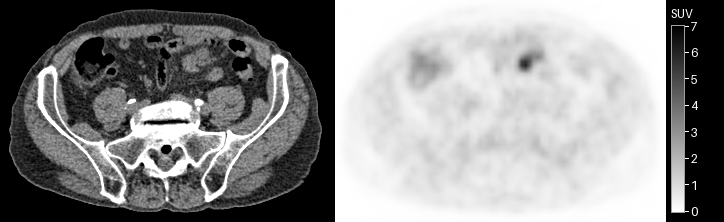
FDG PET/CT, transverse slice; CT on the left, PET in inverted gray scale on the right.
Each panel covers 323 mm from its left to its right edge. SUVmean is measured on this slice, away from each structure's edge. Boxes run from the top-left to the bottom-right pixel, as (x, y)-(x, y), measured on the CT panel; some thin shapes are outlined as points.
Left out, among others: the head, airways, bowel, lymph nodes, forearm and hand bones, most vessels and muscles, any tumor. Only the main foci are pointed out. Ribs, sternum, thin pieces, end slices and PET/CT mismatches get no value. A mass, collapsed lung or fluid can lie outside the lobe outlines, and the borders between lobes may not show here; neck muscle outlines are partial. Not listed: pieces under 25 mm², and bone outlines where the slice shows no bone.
Pelvis.
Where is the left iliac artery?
At (195, 99)-(209, 114).
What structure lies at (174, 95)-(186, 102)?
Left iliac vein.
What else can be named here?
Right deep back muscles: (129, 178)-(161, 205); SUVmean about 0.7
Right psoas: (95, 89)-(125, 125); SUVmean about 1.0
Left gluteus maximus: (230, 170)-(271, 194); SUVmean about 0.7
Right iliac artery: (127, 98)-(135, 105)
Right gluteus medius: outline (29, 107) (34, 107) (56, 135) (89, 161) (97, 175) (95, 180) (85, 179) (65, 168) (36, 145) (25, 120); SUVmean about 0.8
Left psoas: (209, 87)-(241, 122); SUVmean about 1.0
Left iliacus: outline (269, 75) (272, 79) (271, 108) (257, 125) (246, 131) (236, 131) (233, 127) (250, 114) (256, 99) (266, 95); SUVmean about 0.9
Right ilium: outline (52, 64) (57, 72) (55, 98) (63, 122) (87, 141) (103, 141) (106, 155) (125, 180) (123, 202) (113, 202) (101, 194) (101, 178) (92, 161) (52, 125) (39, 108) (38, 75); SUVmean about 0.9
Left deep back muscles: (172, 178)-(200, 206); SUVmean about 0.7
Right gluteus maximus: (55, 172)-(97, 195); SUVmean about 0.7
Vertebra: (144, 101)-(191, 118)
Left gluteus medius: outline (295, 84) (305, 93) (306, 115) (291, 145) (260, 168) (248, 174) (235, 174) (242, 155) (286, 117) (292, 106); SUVmean about 0.8
Right iliac vein: (127, 103)-(138, 112)
Right iliacus: (73, 123)-(98, 137) and (58, 95)-(66, 115)
Sacrum: (106, 123)-(225, 188); SUVmean about 1.2
Left ilium: outline (276, 53) (288, 61) (285, 109) (262, 134) (241, 150) (226, 176) (225, 189) (207, 202) (204, 197) (206, 190) (201, 185) (202, 176) (226, 143) (227, 133) (251, 133) (272, 108) (272, 55); SUVmean about 1.0
Further areas of uptake in the abdomen or pelvis: (185, 57)-(195, 69); peak SUV 6.1 in this picture.